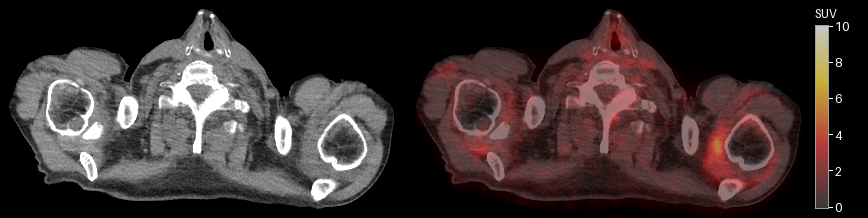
FDG PET/CT, transverse slice; left: CT; right: fused PET/CT.
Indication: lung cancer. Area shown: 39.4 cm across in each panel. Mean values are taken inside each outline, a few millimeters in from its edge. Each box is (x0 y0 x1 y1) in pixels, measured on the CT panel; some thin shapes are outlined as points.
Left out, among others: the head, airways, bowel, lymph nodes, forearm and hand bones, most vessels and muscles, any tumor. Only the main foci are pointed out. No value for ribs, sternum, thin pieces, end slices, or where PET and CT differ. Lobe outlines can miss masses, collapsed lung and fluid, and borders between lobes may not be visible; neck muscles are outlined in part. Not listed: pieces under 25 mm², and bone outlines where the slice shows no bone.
Level of the thoracic inlet.
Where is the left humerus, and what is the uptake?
At (318 114 365 170); SUVmean 0.8.
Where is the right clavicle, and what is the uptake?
At (112 97 136 129); SUVmean 1.1.
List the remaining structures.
Vertebrae (parts of four levels): (186 61 211 70) and outline 185,71 192,75 209,71 219,84 237,85 229,87 225,94 214,96 208,109 196,117 191,107 176,97 170,87 160,85 168,81 179,82 and (209 95 237 110) and (159 97 175 106) and (194 116 202 152) and (225 122 234 131); SUVmean 1.5
Right humerus: (46 79 93 135); SUVmean 0.7
Right scapula: (80 119 119 139) and (80 152 96 179); SUVmean 0.9
Left scapula: (312 178 336 199); SUVmean 1.6
Left deep back muscles: (204 119 230 156); SUVmean 1.3
Left rib: (236 100 248 110)
Left clavicle: (276 117 294 155); SUVmean 0.8
Right deep back muscles: (163 109 190 147); SUVmean 1.2
A focus of increased uptake lies in the left arm or shoulder, at (301 129 317 163); peak SUV 5.4 in this picture.